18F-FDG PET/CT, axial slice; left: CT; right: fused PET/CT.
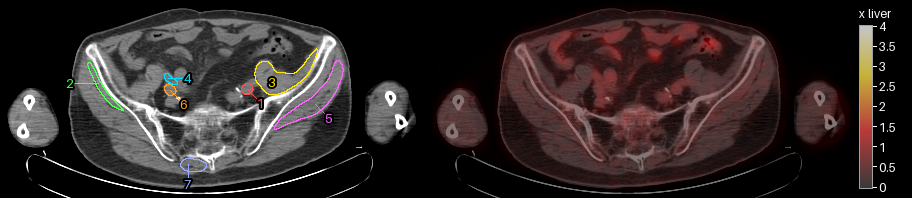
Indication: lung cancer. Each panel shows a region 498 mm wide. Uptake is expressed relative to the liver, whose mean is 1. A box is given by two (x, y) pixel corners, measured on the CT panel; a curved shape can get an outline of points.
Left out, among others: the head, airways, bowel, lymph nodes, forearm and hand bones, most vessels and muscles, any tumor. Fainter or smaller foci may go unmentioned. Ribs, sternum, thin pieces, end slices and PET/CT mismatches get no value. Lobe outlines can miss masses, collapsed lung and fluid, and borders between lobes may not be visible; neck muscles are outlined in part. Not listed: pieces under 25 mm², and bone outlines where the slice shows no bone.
Pelvis.
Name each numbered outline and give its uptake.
1: left iliac vein
2: right gluteus minimus
3: left iliopsoas, mean uptake 0.3 times the liver's
4: right iliac artery
5: left gluteus medius, mean uptake 0.3 times the liver's
6: right iliac vein
7: right deep back muscles, mean uptake 0.3 times the liver's
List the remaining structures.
Left iliac artery: (249, 79)-(255, 85)
Left deep back muscles: (217, 155)-(236, 168)
Left gluteus maximus: (249, 123)-(309, 164); mean uptake 0.2 times the liver's
Right gluteus maximus: (108, 132)-(171, 170); mean uptake 0.3 times the liver's
Right gluteus medius: outline (83, 69) (88, 72) (104, 101) (134, 122) (144, 137) (110, 127) (97, 118) (79, 85) (79, 73); mean uptake 0.3 times the liver's
Left gluteus minimus: outline (328, 61) (328, 71) (317, 90) (307, 99) (290, 107) (290, 104) (315, 82)
Right iliopsoas: (106, 62)-(163, 102); mean uptake 0.3 times the liver's
Left ilium: outline (325, 36) (331, 37) (335, 44) (317, 78) (283, 109) (258, 148) (247, 154) (248, 145) (255, 134) (254, 127) (261, 103) (271, 96) (291, 90) (307, 77) (313, 69); mean uptake 0.3 times the liver's
Right ilium: outline (91, 44) (96, 45) (116, 89) (123, 96) (152, 109) (151, 116) (159, 127) (166, 155) (170, 159) (160, 153) (137, 119) (106, 90) (95, 65) (86, 54) (86, 49); mean uptake 0.4 times the liver's
Sacrum: (152, 104)-(260, 169); mean uptake 0.3 times the liver's